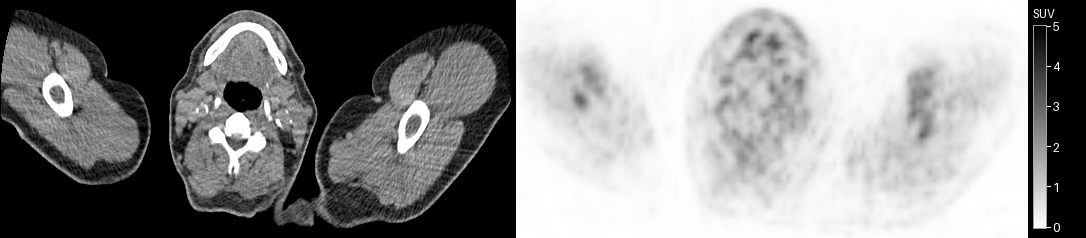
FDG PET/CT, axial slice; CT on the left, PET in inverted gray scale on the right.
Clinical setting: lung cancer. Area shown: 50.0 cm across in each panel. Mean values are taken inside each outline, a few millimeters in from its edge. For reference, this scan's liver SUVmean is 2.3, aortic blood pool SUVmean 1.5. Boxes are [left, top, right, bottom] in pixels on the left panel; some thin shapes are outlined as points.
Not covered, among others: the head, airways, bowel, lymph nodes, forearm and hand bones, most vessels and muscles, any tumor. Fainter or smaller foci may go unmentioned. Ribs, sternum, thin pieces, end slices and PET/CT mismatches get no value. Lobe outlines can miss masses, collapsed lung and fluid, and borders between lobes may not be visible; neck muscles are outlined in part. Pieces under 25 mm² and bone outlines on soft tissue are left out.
Level of the middle cervical spine.
| Structure | Location | Uptake |
|---|---|---|
| left humerus | [398, 100, 429, 153] | SUVmean 1.8 |
| right humerus | [42, 73, 72, 116] | SUVmean 1.6 |
| cervical vertebrae (parts of two levels) | [226, 113, 248, 132] and outline 212,128 217,128 223,134 228,147 234,151 246,146 249,137 243,134 248,130 249,137 259,133 265,142 260,149 251,147 244,150 236,159 239,163 237,172 234,172 234,166 229,172 231,156 222,142 214,141 209,135 | SUVmean 1.2 |